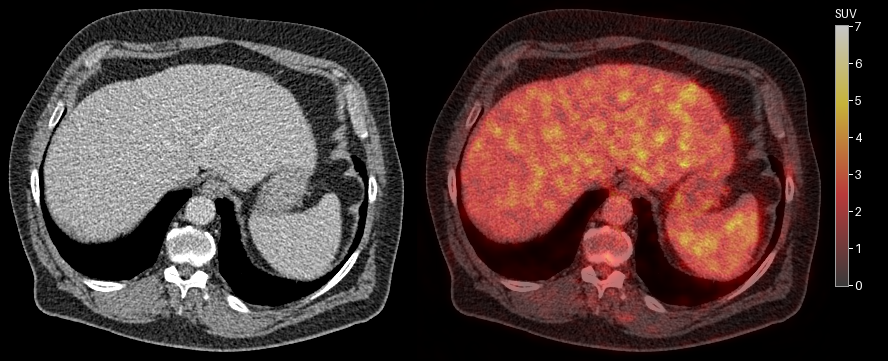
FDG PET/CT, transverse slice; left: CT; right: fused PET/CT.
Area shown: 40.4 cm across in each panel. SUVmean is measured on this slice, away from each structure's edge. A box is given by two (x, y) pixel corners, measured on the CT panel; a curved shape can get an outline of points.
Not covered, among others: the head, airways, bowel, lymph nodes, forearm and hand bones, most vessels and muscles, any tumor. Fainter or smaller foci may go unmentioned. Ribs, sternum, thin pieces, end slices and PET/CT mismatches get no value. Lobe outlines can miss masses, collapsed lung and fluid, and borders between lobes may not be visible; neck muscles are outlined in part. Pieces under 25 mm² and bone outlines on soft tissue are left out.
Lower chest and upper abdomen.
Liver, (44, 63)-(316, 241), SUVmean about 2.8 away from the foci. The left lower lobe is at outline (216, 200) (226, 200) (231, 205) (243, 256) (261, 274) (295, 283) (311, 283) (323, 279) (338, 266) (339, 270) (316, 290) (283, 304) (246, 301) (235, 293) (220, 270) (218, 246) (223, 225) (221, 214) (216, 210) and (349, 198)-(366, 256) and (355, 157)-(366, 182), SUVmean about 0.4. The right lower lobe is at outline (184, 191) (188, 191) (189, 196) (172, 214) (154, 261) (131, 278) (99, 278) (76, 270) (59, 253) (47, 230) (41, 207) (43, 202) (52, 224) (64, 237) (76, 245) (91, 248) (123, 242) (143, 225) (164, 198), SUVmean about 0.5. Spleen, (249, 194)-(342, 279), SUVmean about 3.1. The stomach is at (252, 163)-(311, 216), SUVmean about 2.3; in or next to it: peak SUV 4.9 in this picture. Aorta, (186, 195)-(215, 224), SUVmean about 2.3. Inferior vena cava (164, 168)-(189, 187): SUVmean about 2.7. Left deep back muscles, (187, 291)-(251, 333), SUVmean about 1.0. Right deep back muscles, (101, 280)-(177, 318), SUVmean about 0.8. Vertebrae (parts of two levels): (167, 226)-(197, 239) and (176, 255)-(209, 265) and (166, 266)-(177, 274) and (193, 271)-(206, 276) and outline (164, 272) (179, 277) (184, 282) (190, 279) (206, 279) (205, 284) (203, 287) (192, 285) (187, 288) (183, 298) (180, 286) (166, 279). Right ribs at (50, 102)-(63, 125) and (32, 169)-(38, 201) and (84, 279)-(120, 290). Left ribs: (369, 175)-(376, 199) and (315, 251)-(359, 296) and (228, 297)-(248, 312).
There is a focus of increased uptake in the liver (peak SUV 4.8 in this picture), at (221, 149)-(229, 158). Focal uptake in the liver, at (265, 85)-(278, 98): peak SUV 4.6 in this picture.